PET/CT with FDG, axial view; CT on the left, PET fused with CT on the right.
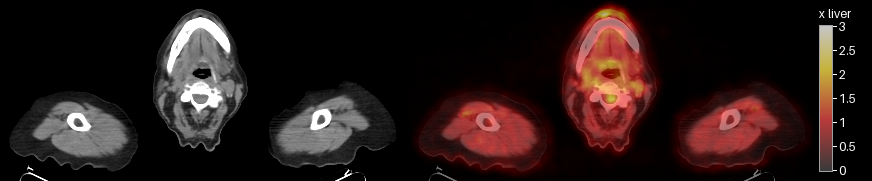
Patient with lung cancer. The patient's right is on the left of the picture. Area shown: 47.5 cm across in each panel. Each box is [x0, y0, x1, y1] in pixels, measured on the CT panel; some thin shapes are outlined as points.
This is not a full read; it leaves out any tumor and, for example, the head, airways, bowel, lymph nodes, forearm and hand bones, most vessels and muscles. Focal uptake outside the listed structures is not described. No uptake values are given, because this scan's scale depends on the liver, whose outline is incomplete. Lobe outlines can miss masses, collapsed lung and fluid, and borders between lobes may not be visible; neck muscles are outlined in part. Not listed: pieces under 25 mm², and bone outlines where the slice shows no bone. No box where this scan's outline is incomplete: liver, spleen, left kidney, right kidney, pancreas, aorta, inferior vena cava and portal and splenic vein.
Level of the upper cervical spine.
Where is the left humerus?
At [311, 109, 331, 129].
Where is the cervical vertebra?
At [181, 81, 221, 111].
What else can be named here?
Right humerus: [68, 113, 89, 130]